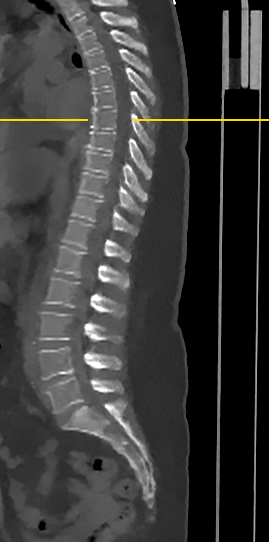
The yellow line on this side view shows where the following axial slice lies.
Level: T7.
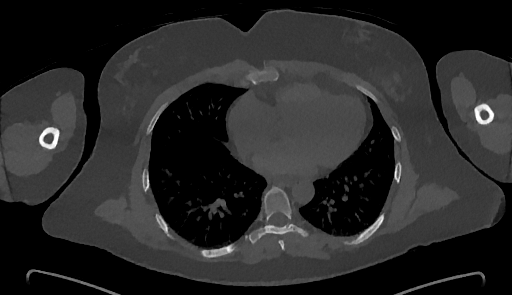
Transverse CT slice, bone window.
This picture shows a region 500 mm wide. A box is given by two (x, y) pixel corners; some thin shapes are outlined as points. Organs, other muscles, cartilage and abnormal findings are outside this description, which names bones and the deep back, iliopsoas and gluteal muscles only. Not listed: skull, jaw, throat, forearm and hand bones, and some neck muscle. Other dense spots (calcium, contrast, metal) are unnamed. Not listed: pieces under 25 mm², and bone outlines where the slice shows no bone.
Labeled structures:
Part of T6: (279, 242)-(284, 248)
T7 vertebra: (264, 188)-(291, 218) and (250, 225)-(301, 242)
Left 4th rib: (358, 86)-(377, 102)
Left 5th rib: (392, 128)-(400, 140)
Left 6th rib: (394, 163)-(400, 183)
Left 7th rib: (341, 217)-(382, 244)
Right 4th rib: (146, 106)-(165, 134)
Right 5th rib: (143, 171)-(148, 193)
Right 6th rib: (157, 215)-(174, 240)
Right 7th rib: (203, 243)-(237, 257)
Sternum: (248, 69)-(278, 83)
Left humerus: (474, 103)-(495, 124)
Right humerus: (38, 127)-(59, 149)
Left deep back muscles: (286, 234)-(319, 253)
Right deep back muscles: (244, 235)-(277, 256)